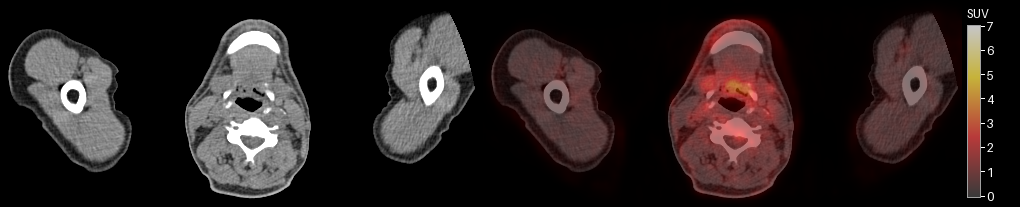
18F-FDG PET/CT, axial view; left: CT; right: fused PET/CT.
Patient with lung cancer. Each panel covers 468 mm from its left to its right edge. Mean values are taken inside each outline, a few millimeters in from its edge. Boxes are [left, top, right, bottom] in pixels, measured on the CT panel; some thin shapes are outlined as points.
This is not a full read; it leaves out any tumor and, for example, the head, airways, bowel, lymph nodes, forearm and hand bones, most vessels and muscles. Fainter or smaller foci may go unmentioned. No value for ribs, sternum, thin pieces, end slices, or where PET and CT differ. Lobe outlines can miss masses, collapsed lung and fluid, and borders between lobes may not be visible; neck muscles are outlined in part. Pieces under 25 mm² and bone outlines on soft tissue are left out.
Level of the middle cervical spine.
Structures:
- Left humerus: [420, 65, 443, 105]; mean SUV 0.4
- Right humerus: [61, 80, 85, 113]; mean SUV 0.4
- Cervical vertebra: [228, 118, 276, 160]; mean SUV 1.9
There is a focus of increased uptake at the level of the middle of the neck, near the midline, in front of the spine (SUV up to 3.7 here), at [243, 80, 267, 93].